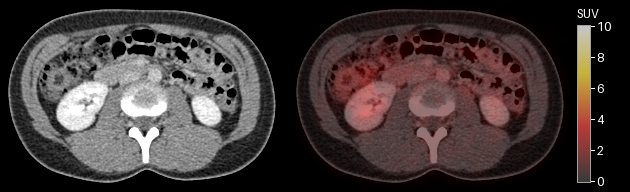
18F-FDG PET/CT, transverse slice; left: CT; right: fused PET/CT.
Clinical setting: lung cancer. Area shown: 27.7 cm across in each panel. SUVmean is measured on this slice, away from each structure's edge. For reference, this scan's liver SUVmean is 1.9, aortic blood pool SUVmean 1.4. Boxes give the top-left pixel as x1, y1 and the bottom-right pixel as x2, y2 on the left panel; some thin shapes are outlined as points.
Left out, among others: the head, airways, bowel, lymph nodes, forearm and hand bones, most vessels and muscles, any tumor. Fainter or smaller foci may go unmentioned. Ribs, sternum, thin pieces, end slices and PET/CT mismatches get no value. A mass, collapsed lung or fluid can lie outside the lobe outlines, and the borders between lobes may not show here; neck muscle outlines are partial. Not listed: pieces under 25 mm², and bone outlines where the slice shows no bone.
The slice passes through the abdomen.
The left kidney is at x1=191 y1=96 x2=220 y2=126, SUVmean 1.5, below the liver. Right kidney, x1=56 y1=82 x2=107 y2=130, SUVmean 1.9, similar to the liver. Aorta at x1=148 y1=68 x2=161 y2=81. The inferior vena cava is at x1=119 y1=71 x2=140 y2=82. Left deep back muscles, x1=151 y1=131 x2=213 y2=169, SUVmean 0.6. The right deep back muscles are at x1=74 y1=134 x2=140 y2=169, SUVmean 0.6. Left psoas x1=170 y1=88 x2=190 y2=122: SUVmean 0.9. Right psoas x1=99 y1=91 x2=118 y2=124: SUVmean 0.7. Vertebra at x1=122 y1=100 x2=164 y2=115 and outline 131,128 136,128 144,139 151,128 156,128 158,131 158,135 150,140 147,147 147,161 144,161 141,143 130,135.